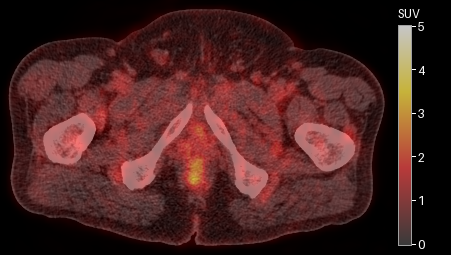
[18F]FDG PET/CT, axial slice; fused image.
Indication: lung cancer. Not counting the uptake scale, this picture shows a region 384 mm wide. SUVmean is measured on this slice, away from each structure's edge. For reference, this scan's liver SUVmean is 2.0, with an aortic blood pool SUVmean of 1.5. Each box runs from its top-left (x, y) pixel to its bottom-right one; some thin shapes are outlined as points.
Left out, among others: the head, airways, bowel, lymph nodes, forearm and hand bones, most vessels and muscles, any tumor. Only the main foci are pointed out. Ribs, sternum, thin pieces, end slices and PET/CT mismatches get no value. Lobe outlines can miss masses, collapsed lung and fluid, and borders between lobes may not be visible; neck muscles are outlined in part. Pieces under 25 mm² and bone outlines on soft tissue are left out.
Pelvis.
Anatomy and uptake:
- Left gluteus maximus: (232, 175) to (352, 226); SUVmean 0.6
- Right gluteus maximus: (32, 165) to (163, 221); SUVmean 0.6
- Left iliopsoas: (289, 96) to (315, 121); SUVmean 0.9
- Right iliopsoas: (81, 92) to (101, 114); SUVmean 1.0
- Left ischium and pubic bone: outline (206, 102) (225, 125) (235, 151) (268, 176) (254, 197) (239, 191) (236, 186) (229, 156) (204, 114); SUVmean 1.1
- Right ischium and pubic bone: outline (190, 102) (191, 114) (158, 156) (152, 180) (141, 188) (130, 189) (122, 180) (122, 164) (151, 152) (170, 122); SUVmean 1.0
- Left femur: (295, 122) to (354, 170); SUVmean 1.0
- Right femur: (43, 113) to (95, 164); SUVmean 1.2